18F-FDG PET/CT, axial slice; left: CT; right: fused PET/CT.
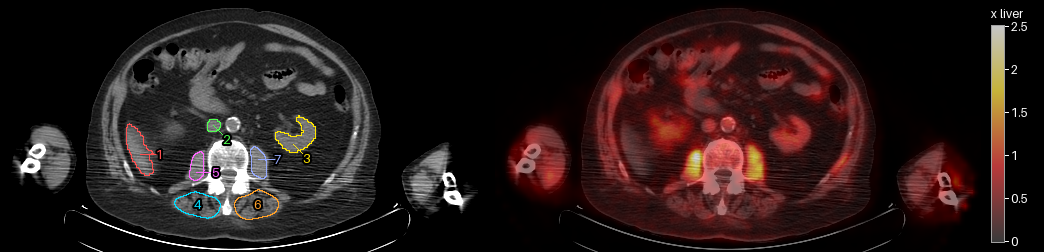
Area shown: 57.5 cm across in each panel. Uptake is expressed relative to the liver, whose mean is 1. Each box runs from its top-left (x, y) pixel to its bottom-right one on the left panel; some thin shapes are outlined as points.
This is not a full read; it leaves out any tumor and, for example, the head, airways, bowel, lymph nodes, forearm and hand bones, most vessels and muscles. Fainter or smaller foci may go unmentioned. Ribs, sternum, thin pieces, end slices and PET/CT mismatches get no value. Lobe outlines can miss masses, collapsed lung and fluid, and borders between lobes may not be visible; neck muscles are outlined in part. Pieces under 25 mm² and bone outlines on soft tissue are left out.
The slice passes through the abdomen.
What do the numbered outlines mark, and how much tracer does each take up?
1: liver
2: inferior vena cava
3: left kidney, mean uptake 0.8 times the liver's
4: right deep back muscles, mean uptake 0.4 times the liver's
5: right psoas
6: left deep back muscles, mean uptake 0.3 times the liver's
7: left psoas, mean uptake 1.6 times the liver's
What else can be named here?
Right kidney: (171, 124) to (178, 130)
Aorta: (225, 117) to (240, 131)
Vertebrae (parts of two levels): (193, 139) to (253, 193) and (216, 182) to (223, 193) and (233, 182) to (240, 192) and (223, 200) to (230, 214); mean uptake 0.8 times the liver's
Right rib: (124, 161) to (131, 176)
Left rib: (326, 175) to (332, 182)
There is a focus of increased uptake in the right psoas (peak above 2.5 times the liver's mean, the top of the scale), at (197, 153) to (204, 164).